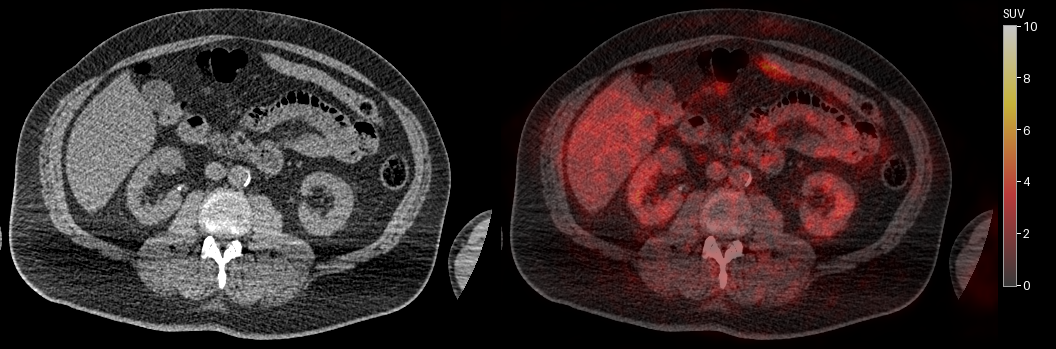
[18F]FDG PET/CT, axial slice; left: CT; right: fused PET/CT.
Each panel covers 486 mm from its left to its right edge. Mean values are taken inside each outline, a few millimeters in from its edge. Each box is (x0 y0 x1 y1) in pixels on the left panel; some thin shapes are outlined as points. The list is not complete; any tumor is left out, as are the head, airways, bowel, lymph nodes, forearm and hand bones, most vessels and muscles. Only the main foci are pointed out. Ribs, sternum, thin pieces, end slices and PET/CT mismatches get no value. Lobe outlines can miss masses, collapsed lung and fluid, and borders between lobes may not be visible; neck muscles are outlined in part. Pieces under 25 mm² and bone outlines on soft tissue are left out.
Abdominal level.
Anatomy and uptake:
Gallbladder: (142 80 173 111); SUVmean about 1.4, below the liver
Left kidney: (297 172 353 235); SUVmean about 2.6, similar to the liver
Right kidney: (126 146 181 224); SUVmean about 2.7, similar to the liver
Liver: (66 74 155 211); SUVmean about 2.5
Pancreas: (209 132 235 155)
Aorta: (228 165 250 187); SUVmean about 1.8, below the liver
Inferior vena cava: (205 162 225 179); SUVmean about 2.0, below the liver
Left deep back muscles: (229 254 301 304); SUVmean about 1.1
Right deep back muscles: (143 253 215 296); SUVmean about 1.1
Left psoas: (253 196 279 242); SUVmean about 1.1
Right psoas: (171 192 201 241); SUVmean about 1.1
Vertebrae (parts of two levels): (202 236 213 258) and (233 240 241 256) and outline 213,245 218,248 219,256 222,259 229,246 232,246 235,251 235,256 222,265 225,274 222,285 219,282 220,265 215,258 208,255 209,249
On PET there is increased uptake at (135 191 138 200), in or next to the right kidney (peak SUV 4.3 in this picture).
There is increased uptake outside the named organs at (261 63 275 72) (peak SUV 5.0 in this picture).